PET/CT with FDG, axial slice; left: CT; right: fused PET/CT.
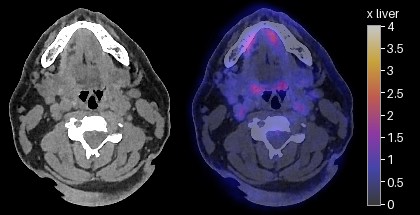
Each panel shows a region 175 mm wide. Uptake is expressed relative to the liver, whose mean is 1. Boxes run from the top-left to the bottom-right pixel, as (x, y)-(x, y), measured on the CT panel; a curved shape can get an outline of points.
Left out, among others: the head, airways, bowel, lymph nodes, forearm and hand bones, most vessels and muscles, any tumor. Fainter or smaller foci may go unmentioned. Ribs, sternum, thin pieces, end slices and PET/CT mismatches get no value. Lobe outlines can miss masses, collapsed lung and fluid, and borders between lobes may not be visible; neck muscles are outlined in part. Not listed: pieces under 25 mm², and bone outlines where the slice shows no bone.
Level of the middle cervical spine.
The cervical vertebrae (parts of two levels) are at (81, 115)-(105, 131) and (66, 118)-(85, 145) and (110, 133)-(120, 137) and (110, 138)-(120, 142), mean uptake 0.6 times the liver's.
A focus of increased uptake lies at the level of the middle of the neck, over 4 cm in front of the spine, near the midline, at (84, 31)-(93, 43); peak uptake 2.0 times the liver's mean. Focal uptake at the level of the middle of the neck, near the midline, in front of the spine, at (94, 82)-(102, 89): peak uptake 1.7 times the liver's mean. There is a focus of increased uptake at the level of the middle of the neck, right of the midline, in front of the spine (peak uptake 1.7 times the liver's mean), at (69, 85)-(77, 93). A focus of increased uptake lies at the level of the middle of the neck, over 4 cm in front of the spine, at (62, 35)-(71, 49); peak uptake 1.6 times the liver's mean.